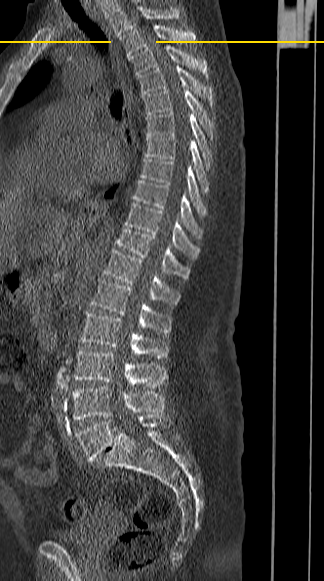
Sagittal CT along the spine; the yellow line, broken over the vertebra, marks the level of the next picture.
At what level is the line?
Level: T2.
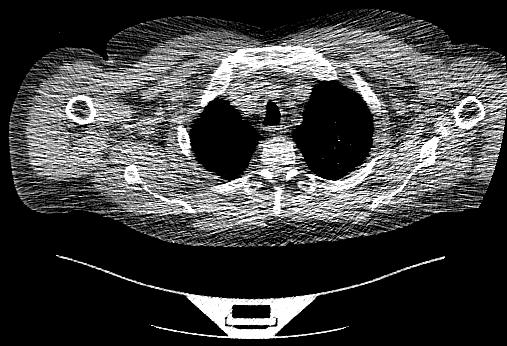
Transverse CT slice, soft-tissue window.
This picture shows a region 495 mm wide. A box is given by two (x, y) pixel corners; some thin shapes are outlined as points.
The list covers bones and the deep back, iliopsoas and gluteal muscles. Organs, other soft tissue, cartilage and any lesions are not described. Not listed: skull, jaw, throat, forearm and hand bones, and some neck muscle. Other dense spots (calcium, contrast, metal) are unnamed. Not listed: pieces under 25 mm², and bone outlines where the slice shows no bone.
[{"structure": "T2 vertebra", "location": "(261, 138)-(294, 163) and (275, 186)-(281, 211)"}, {"structure": "part of T3", "location": "(298, 181)-(312, 190) and (245, 181)-(260, 191) and (260, 169)-(271, 177) and (286, 169)-(295, 177)"}, {"structure": "left 1st rib", "location": "(315, 57)-(334, 79)"}, {"structure": "left 2nd rib", "location": "(354, 75)-(378, 106)"}, {"structure": "left 3rd rib", "location": "outline (374, 158) (370, 171) (348, 188) (334, 190) (317, 186) (311, 179) (311, 176) (319, 180) (346, 181) (359, 174)"}, {"structure": "right 1st rib", "location": "(202, 68)-(228, 104)"}, {"structure": "right 2nd rib", "location": "(177, 125)-(189, 154)"}, {"structure": "right 3rd rib", "location": "(215, 177)-(246, 192)"}, {"structure": "sternum", "location": "(239, 46)-(301, 68)"}, {"structure": "left humerus", "location": "(453, 97)-(484, 129)"}, {"structure": "right humerus", "location": "(65, 95)-(95, 124)"}, {"structure": "left scapula", "location": "outline (438, 123) (446, 135) (436, 145) (434, 160) (414, 171) (423, 144) (439, 135) (435, 131) and (370, 174)-(411, 207)"}, {"structure": "right scapula", "location": "(124, 164)-(142, 183) and (155, 195)-(193, 211)"}, {"structure": "left deep back muscles", "location": "(283, 186)-(313, 213)"}, {"structure": "right deep back muscles", "location": "(241, 185)-(273, 214)"}]